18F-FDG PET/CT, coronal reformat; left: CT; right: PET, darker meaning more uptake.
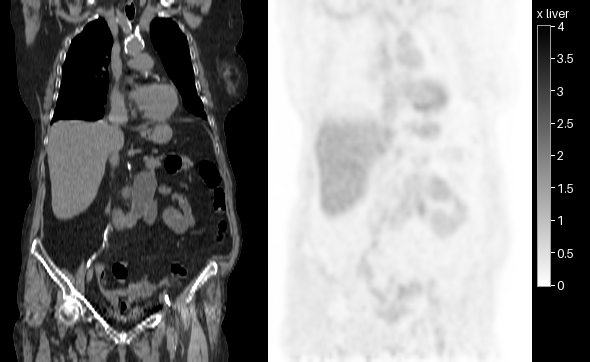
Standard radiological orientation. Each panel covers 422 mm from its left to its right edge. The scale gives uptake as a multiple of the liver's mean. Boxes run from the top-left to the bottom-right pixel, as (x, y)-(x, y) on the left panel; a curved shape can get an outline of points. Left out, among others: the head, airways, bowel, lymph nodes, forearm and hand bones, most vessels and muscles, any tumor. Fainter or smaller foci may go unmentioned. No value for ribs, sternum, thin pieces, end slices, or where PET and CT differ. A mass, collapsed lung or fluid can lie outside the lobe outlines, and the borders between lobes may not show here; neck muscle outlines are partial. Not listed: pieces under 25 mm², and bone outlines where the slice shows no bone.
The plane lies in the middle of the trunk.
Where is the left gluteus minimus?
At (205, 281)-(210, 286).
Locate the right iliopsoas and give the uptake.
At (60, 265)-(84, 292) and (58, 325)-(66, 336); mean uptake 0.3 times the liver's.
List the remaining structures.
Left atrium: (127, 81)-(146, 105); mean uptake 0.7 times the liver's
Pulmonary artery: (127, 53)-(152, 71); mean uptake 0.8 times the liver's
Left external iliac or femoral artery: (163, 290)-(169, 305)
Right gluteus medius: (24, 259)-(38, 314); mean uptake 0.4 times the liver's
Right middle lobe: (62, 66)-(108, 102); mean uptake 0.2 times the liver's
Inferior vena cava: (107, 109)-(126, 168); mean uptake 0.7 times the liver's
Right iliac vein: (86, 268)-(92, 283)
Myocardium: outline (151, 81) (163, 81) (164, 84) (171, 84) (172, 87) (175, 87) (178, 105) (176, 111) (166, 121) (148, 121) (147, 118) (142, 118) (140, 114) (139, 109) (141, 112) (150, 112) (151, 115) (161, 115) (162, 112) (167, 112) (172, 105) (172, 97) (168, 90) (163, 89) (162, 86) (149, 86)
Left clavicle: (162, 0)-(172, 5)
Portal and splenic vein: (143, 156)-(147, 161)
Right iliac artery: (105, 225)-(110, 242) and (86, 256)-(93, 267)
Right hip bone: outline (34, 240) (39, 240) (45, 258) (58, 268) (60, 274) (67, 278) (73, 289) (83, 296) (83, 299) (86, 300) (93, 311) (105, 321) (105, 324) (112, 328) (113, 331) (116, 331) (117, 334) (120, 334) (122, 342) (115, 342) (95, 317) (92, 317) (91, 320) (88, 320) (87, 317) (81, 317) (72, 305) (65, 302) (63, 290) (57, 281) (53, 280) (43, 262) (31, 252); mean uptake 0.3 times the liver's
Stomach: (140, 125)-(172, 143); mean uptake 0.8 times the liver's
Left ventricle: (140, 87)-(171, 114); mean uptake 0.9 times the liver's
Left ribs: (159, 12)-(166, 18) and (178, 25)-(183, 30) and (190, 50)-(194, 58) and (194, 66)-(197, 74) and (196, 81)-(199, 89) and (201, 97)-(206, 105) and (208, 115)-(213, 127)
Right clavicle: (88, 0)-(93, 2)
Right femur: (59, 300)-(79, 320); mean uptake 0.2 times the liver's
Urinary bladder: (118, 312)-(139, 320)
Left femoral vein: (167, 328)-(170, 330)
Right upper lobe: (63, 19)-(112, 68); mean uptake 0.2 times the liver's
Right lower lobe: (52, 81)-(102, 121); mean uptake 0.3 times the liver's
Left iliopsoas: (175, 281)-(194, 324)
Liver: (47, 122)-(108, 217) and (115, 131)-(123, 149) and (142, 125)-(146, 127); mean uptake on this slice 1.1 times the whole liver's mean
Right ribs: (88, 16)-(97, 21) and (60, 53)-(65, 61) and (57, 66)-(60, 74) and (56, 81)-(59, 86) and (53, 94)-(57, 99) and (50, 109)-(52, 118) and (45, 137)-(47, 143)
Pancreas: (146, 156)-(161, 168) and (123, 187)-(128, 196); mean uptake 0.5 times the liver's
Aorta: (125, 37)-(142, 55); mean uptake 0.7 times the liver's
Right gluteus minimus: (37, 262)-(52, 305); mean uptake 0.3 times the liver's
Right atrium: (110, 84)-(126, 111); mean uptake 0.7 times the liver's
Left upper lobe: (151, 19)-(205, 118); mean uptake 0.2 times the liver's
Left external iliac or femoral vein: (159, 293)-(166, 311)
Left hip bone: outline (210, 262) (215, 262) (215, 274) (208, 277) (201, 286) (198, 286) (194, 290) (191, 299) (188, 299) (190, 290) (195, 286) (196, 281) (199, 280) (200, 275) (203, 274) and outline (151, 315) (161, 315) (158, 324) (155, 324) (154, 327) (143, 327) (139, 333) (135, 333) (131, 337) (129, 342) (124, 342) (124, 334) (133, 334) (136, 328) (140, 327) (142, 321) (147, 321); mean uptake 0.3 times the liver's